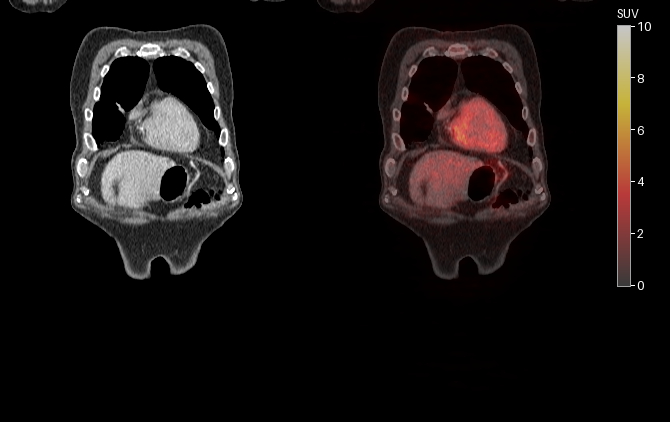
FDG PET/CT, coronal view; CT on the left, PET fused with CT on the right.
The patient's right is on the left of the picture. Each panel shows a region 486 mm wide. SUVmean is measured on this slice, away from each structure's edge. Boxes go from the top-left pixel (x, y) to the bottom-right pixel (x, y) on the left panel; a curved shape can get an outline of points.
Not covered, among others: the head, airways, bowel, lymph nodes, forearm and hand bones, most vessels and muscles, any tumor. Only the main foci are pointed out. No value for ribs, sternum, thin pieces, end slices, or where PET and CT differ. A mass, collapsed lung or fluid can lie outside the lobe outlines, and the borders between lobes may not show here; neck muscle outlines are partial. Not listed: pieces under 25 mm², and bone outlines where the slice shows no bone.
The plane lies in the front part of the trunk.
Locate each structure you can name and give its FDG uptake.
The liver is at (100, 150) to (174, 207), mean SUV 1.9. The middle lobe of the right lung is at (92, 103) to (134, 147), mean SUV 0.3. The upper lobe of the left lung is at (154, 56) to (219, 138) and (221, 148) to (223, 155), mean SUV 0.3. The upper lobe of the right lung is at (94, 56) to (148, 108), mean SUV 0.3. The stomach with its contents is at (158, 165) to (188, 202), mean SUV 0.3. The right atrium is at (130, 111) to (136, 117). Right ventricle, (142, 98) to (199, 151), mean SUV 3.0. Sternum at (139, 43) to (160, 57). Right ribs at (114, 49) to (120, 55) and (101, 66) to (108, 76) and (93, 88) to (99, 98) and (85, 109) to (91, 119) and (84, 133) to (94, 149) and (78, 159) to (83, 166). Left ribs at (183, 49) to (189, 55) and (195, 62) to (203, 72) and (207, 83) to (213, 93) and (214, 107) to (219, 119) and (219, 129) to (227, 145) and (228, 158) to (232, 164).